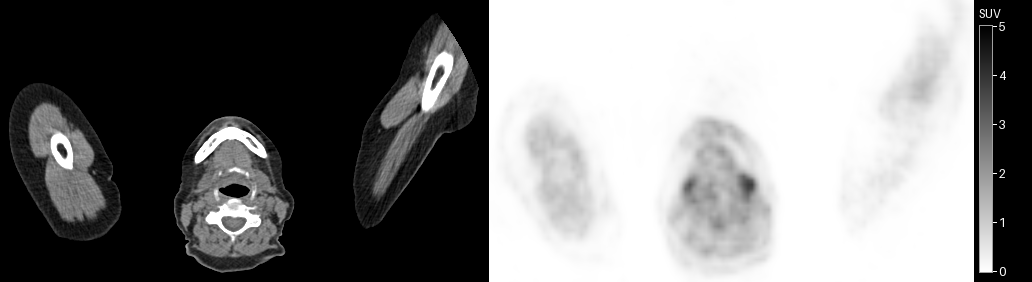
[18F]FDG PET/CT, transverse slice; left: CT; right: PET, darker meaning more uptake.
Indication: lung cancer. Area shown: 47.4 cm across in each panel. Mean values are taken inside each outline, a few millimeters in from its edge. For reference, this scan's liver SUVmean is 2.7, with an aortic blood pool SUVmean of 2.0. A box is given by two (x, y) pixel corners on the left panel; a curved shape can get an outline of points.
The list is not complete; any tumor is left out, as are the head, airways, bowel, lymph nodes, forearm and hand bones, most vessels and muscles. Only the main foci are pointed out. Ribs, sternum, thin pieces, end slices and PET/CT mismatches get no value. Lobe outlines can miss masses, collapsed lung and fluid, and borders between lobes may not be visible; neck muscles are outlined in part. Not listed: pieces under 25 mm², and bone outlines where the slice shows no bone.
Level of the middle cervical spine.
Outlined structures:
- Left humerus: (421, 51)-(452, 111); SUVmean about 0.9
- Right humerus: (51, 133)-(73, 170); SUVmean about 1.0
- Cervical vertebra: outline (217, 205) (225, 205) (233, 210) (241, 206) (258, 206) (248, 212) (258, 216) (259, 224) (246, 227) (232, 240) (218, 224) (206, 219) (209, 213) (220, 210)